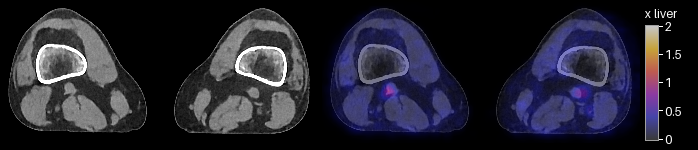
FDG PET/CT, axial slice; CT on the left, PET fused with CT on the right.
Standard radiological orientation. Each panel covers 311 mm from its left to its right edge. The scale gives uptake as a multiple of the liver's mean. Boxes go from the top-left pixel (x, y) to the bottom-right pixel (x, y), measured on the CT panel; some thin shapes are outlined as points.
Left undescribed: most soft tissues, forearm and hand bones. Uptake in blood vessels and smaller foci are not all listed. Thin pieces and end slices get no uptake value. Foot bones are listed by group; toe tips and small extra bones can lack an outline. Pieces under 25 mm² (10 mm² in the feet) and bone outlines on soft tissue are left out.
Thigh level.
| Structure | Location | Uptake |
|---|---|---|
| left femur | (235, 44) to (286, 85) | mean uptake 0.1 times the liver's |
| right femur | (35, 43) to (87, 83) | mean uptake 0.1 times the liver's |